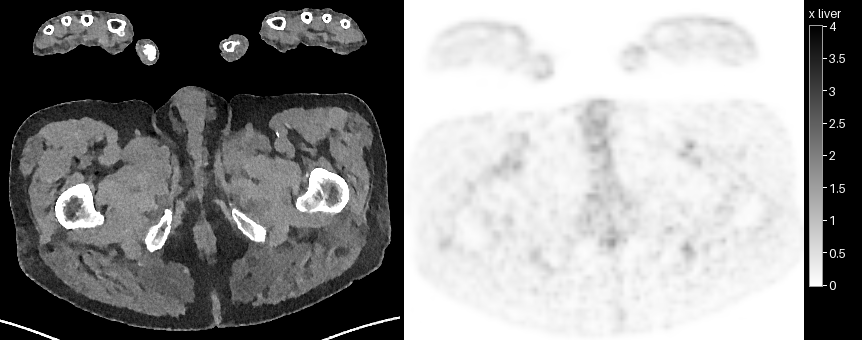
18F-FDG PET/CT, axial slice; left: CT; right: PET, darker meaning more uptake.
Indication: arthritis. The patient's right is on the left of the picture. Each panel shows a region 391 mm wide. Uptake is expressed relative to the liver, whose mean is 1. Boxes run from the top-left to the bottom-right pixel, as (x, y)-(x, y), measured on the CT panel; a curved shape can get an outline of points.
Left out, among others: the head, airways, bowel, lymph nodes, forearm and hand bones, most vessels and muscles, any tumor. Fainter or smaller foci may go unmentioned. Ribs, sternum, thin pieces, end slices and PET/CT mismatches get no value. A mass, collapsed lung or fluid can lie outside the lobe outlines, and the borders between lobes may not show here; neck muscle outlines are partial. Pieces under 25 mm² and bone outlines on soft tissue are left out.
Pelvis.
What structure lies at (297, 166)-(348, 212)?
Left femur, mean uptake 0.3 times the liver's.
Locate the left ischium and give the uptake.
At (232, 207)-(266, 241); mean uptake 0.3 times the liver's.
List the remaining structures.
Right femur: (55, 183)-(101, 228); mean uptake 0.3 times the liver's
Right inferior pubic (ischiopubic) ramus and ischium: (144, 208)-(171, 252); mean uptake 0.3 times the liver's
Right gluteus maximus: (46, 244)-(191, 312); mean uptake 0.2 times the liver's
Left gluteus maximus: (233, 225)-(362, 301); mean uptake 0.3 times the liver's